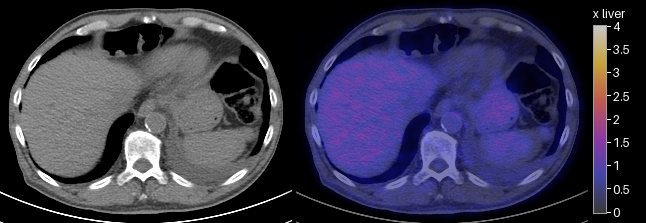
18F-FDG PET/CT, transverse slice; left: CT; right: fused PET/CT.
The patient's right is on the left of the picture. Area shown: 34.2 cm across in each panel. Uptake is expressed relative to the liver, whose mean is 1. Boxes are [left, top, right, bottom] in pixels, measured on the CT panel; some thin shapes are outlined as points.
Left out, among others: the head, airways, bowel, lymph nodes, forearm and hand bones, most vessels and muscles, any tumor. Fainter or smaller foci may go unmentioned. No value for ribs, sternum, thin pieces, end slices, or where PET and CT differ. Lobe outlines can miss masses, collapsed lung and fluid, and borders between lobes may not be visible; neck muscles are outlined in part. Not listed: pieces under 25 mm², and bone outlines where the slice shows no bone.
Level of the lung bases and upper abdomen.
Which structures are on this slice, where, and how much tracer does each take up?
Liver, [22, 52, 136, 174], here 1.0 times the whole liver's mean. Lower lobe of the left lung: outline 264,74 270,110 261,146 257,153 251,154 259,140 263,123 264,79 260,77. Lower lobe of the right lung: outline 127,114 133,116 133,121 122,133 119,153 106,172 97,178 81,182 63,182 53,177 75,178 92,170 103,156 112,125 and [39, 57, 44, 63]. The middle lobe of the right lung is at outline 70,37 88,37 83,41 73,42 47,59 43,58 54,46. Upper lobe of the left lung: [240, 47, 263, 76]. Spleen, [185, 129, 248, 164], about 0.8 x liver. The stomach with its contents is at [176, 88, 222, 131], about 1.0 x liver. The heart muscle is at [178, 52, 207, 88]. The right ventricle is at [146, 66, 159, 75]. Aorta, [144, 113, 166, 132], about 0.8 x liver. IVC [111, 95, 131, 115]: about 0.8 x liver. Left paraspinal muscles, [147, 182, 197, 201], about 0.4 x liver. Right paraspinal muscles, [89, 182, 138, 202], about 0.5 x liver. The vertebra is at [117, 132, 166, 184], about 0.7 x liver. The right ribs are at [28, 56, 39, 70] and [14, 90, 20, 105] and [16, 126, 24, 145] and [38, 171, 58, 186] and [89, 177, 111, 188]. The left ribs are at [257, 53, 267, 69] and [270, 90, 276, 106] and [264, 127, 272, 145] and [223, 170, 245, 185] and [172, 173, 193, 186].